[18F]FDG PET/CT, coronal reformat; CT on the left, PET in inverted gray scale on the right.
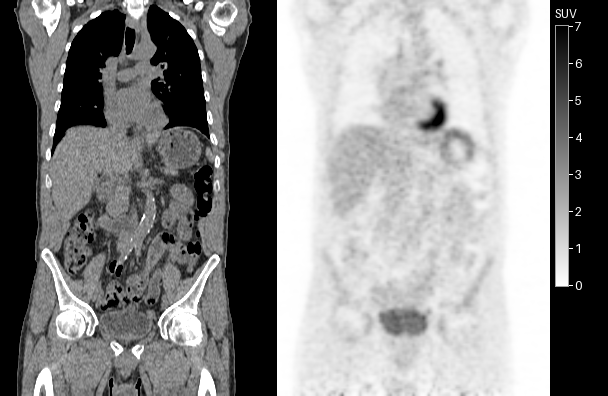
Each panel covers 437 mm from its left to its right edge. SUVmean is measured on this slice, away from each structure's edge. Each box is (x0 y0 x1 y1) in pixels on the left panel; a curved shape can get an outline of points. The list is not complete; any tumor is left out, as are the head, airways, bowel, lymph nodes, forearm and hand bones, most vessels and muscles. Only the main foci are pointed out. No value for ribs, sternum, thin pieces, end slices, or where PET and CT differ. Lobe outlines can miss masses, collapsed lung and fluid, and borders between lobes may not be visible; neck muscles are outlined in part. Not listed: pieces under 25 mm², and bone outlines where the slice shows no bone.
The plane lies in the middle of the trunk.
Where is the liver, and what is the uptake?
At (51 126 133 220) and (145 133 158 144); SUVmean 2.0.
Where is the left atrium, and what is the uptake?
At (115 84 151 123); SUVmean 1.8, similar to the liver.
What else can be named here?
Aorta: (134 190 155 239) and (133 43 155 57); SUVmean 1.6, below the liver
Left clavicle: (183 0 193 3)
Urinary bladder: (100 312 151 339); peak SUV 4.6 in this picture
Left ilium and acetabulum: outline 213,253 216,253 219,260 205,278 196,302 196,312 193,314 180,314 172,322 169,322 165,327 166,337 164,339 159,333 159,317 169,306 185,296 201,275 209,257; SUVmean 1.5
Right iliac vein: (92 293 97 301)
Right gluteus minimus: (44 265 53 311); SUVmean 0.8
Right atrium: (104 103 124 125); SUVmean 1.7, similar to the liver
Pulmonary artery: (117 64 153 82); SUVmean 1.5, below the liver
Right femur: (56 312 85 339) and (34 366 52 395); SUVmean 0.8
Right ribs: (90 11 99 18) and (73 26 81 31) and (65 43 69 50) and (61 64 64 74) and (58 84 62 91) and (54 101 59 112) and (49 124 54 134) and (46 148 50 159) and (46 175 50 185)
Right upper lobe: (63 11 124 85); SUVmean 0.6, well below the liver
Vertebrae (parts of three levels): (125 0 132 1) and (126 2 143 12) and (131 13 141 18); SUVmean 1.6
Left gluteus minimus: (201 276 213 326); SUVmean 0.8
Right pubic bone: (111 342 122 356)
Portal and splenic vein: (100 169 120 181)
Left iliac vein: (161 300 167 309)
Inferior vena cava: (110 126 125 140) and (118 231 132 241) and (129 208 136 220); SUVmean 1.6, below the liver
Pancreas: (110 182 130 213) and (161 167 177 175); SUVmean 1.8, similar to the liver
Left iliopsoas: (162 263 205 303) and (190 351 198 361); SUVmean 0.9
Left ribs: (169 13 179 20) and (187 30 194 38) and (198 51 202 59) and (201 71 205 82) and (204 92 207 100) and (206 111 212 123) and (210 133 216 144) and (215 156 219 166) and (214 180 219 189)
Left lower lobe: (166 96 207 134); SUVmean 0.5, well below the liver
Left ventricle: (142 109 158 125); SUVmean 3.5, above the liver
Right iliopsoas: (60 255 102 301) and (54 343 64 357); SUVmean 0.8
Left pubic bone: (131 343 143 359); SUVmean 1.5
Right scapula: (42 2 60 35) and (67 0 74 5); SUVmean 1.1
Left scapula: (209 17 224 35) and (195 2 202 8); SUVmean 1.1
Right humerus: (32 0 53 20); SUVmean 0.6
Myocardium: outline 153,103 160,103 168,121 165,127 147,130 140,127 140,124 155,126 159,123 159,114 152,108; SUVmean 6.6, well above the liver
Stomach: (157 128 200 168); SUVmean 2.2, similar to the liver
Right clavicle: (76 0 81 1)
Left femur: (169 313 201 346) and (197 368 215 395); SUVmean 0.8
Right lower lobe: (95 122 105 127) and (63 86 66 89)
Right ilium and acetabulum: outline 44,248 47,248 52,253 54,262 71,294 85,302 94,313 97,319 97,327 91,335 87,335 87,325 84,327 84,323 76,314 60,309 53,272 41,256 41,251; SUVmean 1.4
Right gluteus medius: (30 272 43 318); SUVmean 0.8
Spleen: (206 146 212 160)
Right middle lobe: (53 84 104 147); SUVmean 0.5, well below the liver
Left upper lobe: (147 6 203 112); SUVmean 0.6, well below the liver
Right iliac artery: (94 282 99 292)
Left gluteus medius: (209 270 224 322); SUVmean 0.7
Left humerus: (211 0 236 27); SUVmean 0.5
Left iliac artery: (161 295 165 299)
Increased uptake in or close to the urinary bladder lies at (112 312 124 333), (127 313 132 318) and (134 313 147 320); highest among them: peak SUV 4.6 in this picture.